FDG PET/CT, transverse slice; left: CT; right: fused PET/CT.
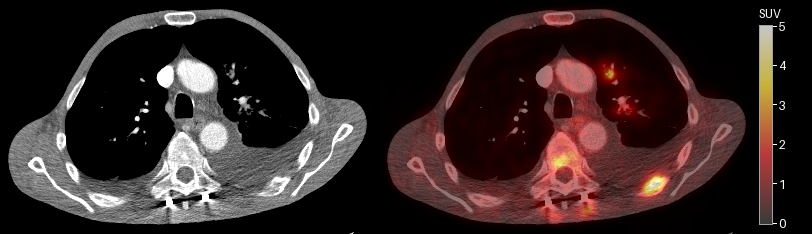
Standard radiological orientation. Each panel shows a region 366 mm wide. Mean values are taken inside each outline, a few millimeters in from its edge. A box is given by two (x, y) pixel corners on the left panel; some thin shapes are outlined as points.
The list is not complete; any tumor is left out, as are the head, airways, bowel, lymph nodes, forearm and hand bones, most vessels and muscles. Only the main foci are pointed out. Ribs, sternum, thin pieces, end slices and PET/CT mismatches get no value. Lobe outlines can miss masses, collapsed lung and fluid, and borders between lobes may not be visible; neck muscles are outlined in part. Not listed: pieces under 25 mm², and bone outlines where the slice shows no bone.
Thoracic level.
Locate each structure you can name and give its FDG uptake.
Left lower lobe at (244, 126)-(284, 147). Right lower lobe: (117, 161)-(156, 179). Left upper lobe (182, 20)-(307, 142) and (219, 87)-(231, 108) and (245, 138)-(268, 147): SUVmean about 0.3. Right upper lobe (66, 26)-(181, 180): SUVmean about 0.3. The aorta is at (179, 63)-(215, 93) and (200, 121)-(227, 150), SUVmean about 1.1. Left deep back muscles at (194, 204)-(219, 213). The right deep back muscles are at (144, 200)-(178, 217). Left scapula: outline (343, 124) (350, 125) (351, 131) (334, 144) (329, 158) (293, 194) (304, 175) (314, 170) (329, 155) (332, 140). Right scapula at outline (35, 157) (42, 160) (49, 176) (59, 187) (86, 200) (92, 210) (55, 187) (44, 173) (33, 170) (28, 164). Sternum: (164, 12)-(195, 24). The vertebrae (parts of two levels) are at (152, 135)-(221, 197) and (183, 201)-(187, 208), SUVmean about 1.6. Right ribs at (66, 78)-(84, 108) and (57, 134)-(65, 150) and (66, 163)-(78, 182) and (157, 164)-(166, 177) and (89, 194)-(122, 205). Left ribs: (294, 66)-(308, 88) and (308, 104)-(318, 123) and (299, 143)-(312, 168) and (260, 178)-(288, 196).
Focal uptake at the edge of a left rib, at (264, 175)-(284, 191): peak SUV 4.7 in this picture.